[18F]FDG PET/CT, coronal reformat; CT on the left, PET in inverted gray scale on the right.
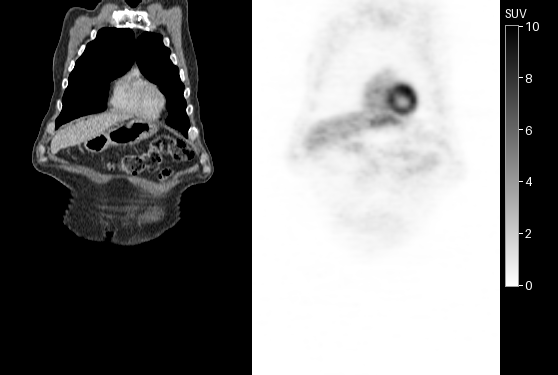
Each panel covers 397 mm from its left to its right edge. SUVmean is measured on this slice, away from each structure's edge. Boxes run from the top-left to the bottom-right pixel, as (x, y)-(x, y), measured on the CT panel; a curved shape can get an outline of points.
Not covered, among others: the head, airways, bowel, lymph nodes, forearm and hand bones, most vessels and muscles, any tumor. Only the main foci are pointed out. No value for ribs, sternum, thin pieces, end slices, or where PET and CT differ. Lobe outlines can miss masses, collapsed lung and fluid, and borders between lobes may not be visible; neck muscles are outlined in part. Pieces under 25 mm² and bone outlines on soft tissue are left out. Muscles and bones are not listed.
The plane lies in the front part of the trunk.
Liver outline (109, 112) (126, 114) (130, 117) (109, 126) (103, 132) (88, 140) (62, 147) (56, 153) (52, 153) (51, 141) (61, 129) (74, 126) (78, 122) (85, 122) (92, 116) (108, 114): mean SUV 2.9. The lower lobe of the left lung is at (181, 131)-(187, 136). Middle lobe of the right lung (56, 69)-(121, 126): mean SUV 0.3, well below the liver. Upper lobe of the left lung (136, 34)-(188, 132): mean SUV 0.5, well below the liver. Upper lobe of the right lung, (75, 28)-(133, 74), mean SUV 0.3, well below the liver. Stomach with its contents (84, 120)-(156, 153): mean SUV 1.4, below the liver. Heart muscle (137, 82)-(166, 119): SUV up to 9.5 here. Left ventricle (144, 90)-(161, 115): mean SUV 5.6, above the liver. Right ventricle, (110, 69)-(147, 115), mean SUV 3.4, above the liver.